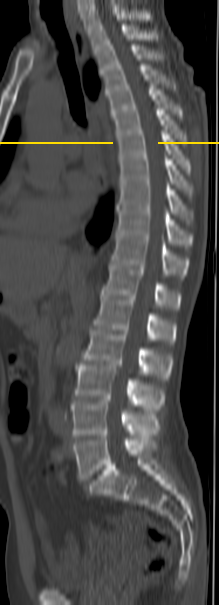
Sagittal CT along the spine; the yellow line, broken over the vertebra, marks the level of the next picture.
The slice is at T7.
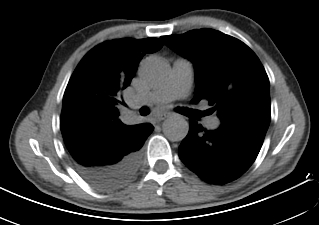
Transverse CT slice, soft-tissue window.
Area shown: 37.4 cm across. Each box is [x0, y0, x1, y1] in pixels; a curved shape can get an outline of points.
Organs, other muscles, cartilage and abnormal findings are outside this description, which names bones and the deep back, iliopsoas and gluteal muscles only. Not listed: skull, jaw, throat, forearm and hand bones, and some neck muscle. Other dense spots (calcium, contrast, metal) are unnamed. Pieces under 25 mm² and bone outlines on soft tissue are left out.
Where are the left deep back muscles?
At [165, 179, 196, 198].
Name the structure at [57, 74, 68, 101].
Right 4th rib.
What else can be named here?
T7 vertebra: [143, 136, 180, 184]
Right scapula: outline 31,139 37,142 40,152 48,158 55,169 69,177 71,182 66,181 55,173 49,162 43,156 34,152 30,144
Left 5th rib: [265, 65, 274, 83]
Left 6th rib: [271, 101, 276, 121]
Right 7th rib: [68, 169, 100, 197]
Right deep back muscles: [130, 181, 156, 201]
Right 6th rib: [54, 141, 63, 157]
Left 7th rib: [254, 139, 269, 169]
Left 4th rib: [226, 29, 251, 46]
Left scapula: [273, 124, 294, 153]
Right 5th rib: [53, 115, 58, 132]
Sternum: [146, 24, 173, 36]